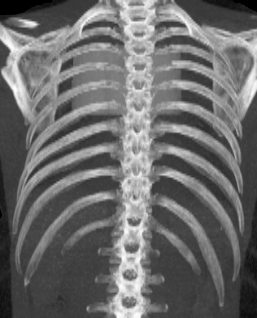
Thick-slab coronal CT projection of the posterior ribs.
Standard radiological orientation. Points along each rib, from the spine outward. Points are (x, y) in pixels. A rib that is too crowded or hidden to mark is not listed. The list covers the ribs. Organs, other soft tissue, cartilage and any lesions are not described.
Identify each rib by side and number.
Right 1st rib: (107, 6)
Right 2nd rib: (108, 17)
Right 3rd rib: (109, 31) (88, 33)
Right 4th rib: (110, 48) (89, 48) (68, 55)
Right 5th rib: (110, 66) (89, 65) (68, 73)
Right 6th rib: (109, 84) (88, 86) (67, 96)
Right 7th rib: (109, 104) (88, 109) (66, 119)
Right 8th rib: (108, 125) (87, 132) (65, 142)
Right 9th rib: (107, 147) (86, 153) (65, 162)
Right 10th rib: (106, 171) (85, 175) (64, 184)
Right 11th rib: (106, 195) (84, 202) (62, 218)
Right 12th rib: (103, 223) (82, 232)
Left 1st rib: (165, 7) (187, 16)
Left 2nd rib: (166, 17)
Left 3rd rib: (168, 32) (187, 32)
Left 4th rib: (168, 50) (189, 49) (210, 57)
Left 5th rib: (168, 65) (189, 64) (210, 73)
Left 6th rib: (168, 85) (188, 85) (209, 94)
Left 7th rib: (167, 104) (188, 106) (208, 117)
Left 8th rib: (166, 127) (187, 131) (207, 141)
Left 9th rib: (165, 148) (186, 155) (206, 168)
Left 10th rib: (165, 171) (185, 180) (206, 196)
Left 11th rib: (164, 201) (184, 214)
Left 12th rib: (161, 229) (181, 247) (198, 269)